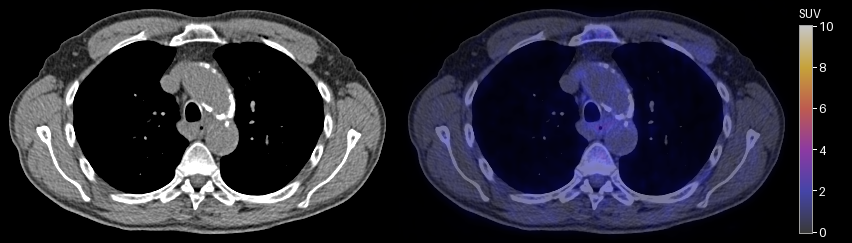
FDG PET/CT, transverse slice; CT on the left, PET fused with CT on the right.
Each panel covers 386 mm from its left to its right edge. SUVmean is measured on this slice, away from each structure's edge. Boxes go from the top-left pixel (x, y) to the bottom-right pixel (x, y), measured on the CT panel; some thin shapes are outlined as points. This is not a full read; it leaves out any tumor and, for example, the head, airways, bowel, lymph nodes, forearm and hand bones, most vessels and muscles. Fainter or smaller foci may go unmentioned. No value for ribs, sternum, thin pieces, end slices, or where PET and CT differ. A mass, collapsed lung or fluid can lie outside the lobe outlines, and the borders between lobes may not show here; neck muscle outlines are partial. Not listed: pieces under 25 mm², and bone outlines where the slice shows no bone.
The slice passes through the chest.
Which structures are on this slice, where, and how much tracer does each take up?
Structures:
- Left lower lobe: (220, 161) to (285, 194); SUVmean 0.6
- Left upper lobe: (214, 43) to (322, 182); SUVmean 0.5
- Right upper lobe: (74, 41) to (187, 193); SUVmean 0.4
- Aorta: (183, 66) to (230, 111) and (206, 121) to (237, 154); SUVmean 1.2
- Left deep back muscles: (202, 198) to (233, 217); SUVmean 0.9
- Right deep back muscles: (155, 197) to (190, 216); SUVmean 0.7
- Left scapula: outline (350, 130) (357, 132) (359, 137) (343, 164) (329, 180) (314, 190) (306, 206) (300, 206) (310, 191) (324, 181) (341, 163) (347, 149) (347, 134)
- Right scapula: outline (41, 126) (46, 126) (50, 131) (51, 148) (58, 166) (80, 186) (88, 200) (83, 198) (78, 188) (56, 167) (48, 146) (37, 133) (37, 128)
- Sternum: (175, 25) to (225, 45)
- Vertebrae (parts of two levels): (178, 143) to (216, 176) and (182, 180) to (193, 191) and (202, 181) to (213, 191) and (162, 191) to (179, 202) and (214, 192) to (233, 203) and (189, 194) to (204, 208); SUVmean 2.0
- Right ribs: (109, 32) to (144, 53) and (66, 81) to (77, 105) and (66, 124) to (74, 146) and (80, 158) to (94, 180) and outline (177, 170) (182, 175) (181, 181) (159, 197) (144, 202) (123, 202) (112, 197) (156, 191) (167, 185) (175, 177)
- Left ribs: (263, 40) to (293, 59) and (319, 83) to (328, 102) and (325, 117) to (331, 137) and (311, 146) to (322, 166) and outline (217, 171) (229, 188) (244, 195) (257, 197) (281, 191) (289, 184) (298, 185) (287, 197) (273, 202) (234, 200) (213, 182)